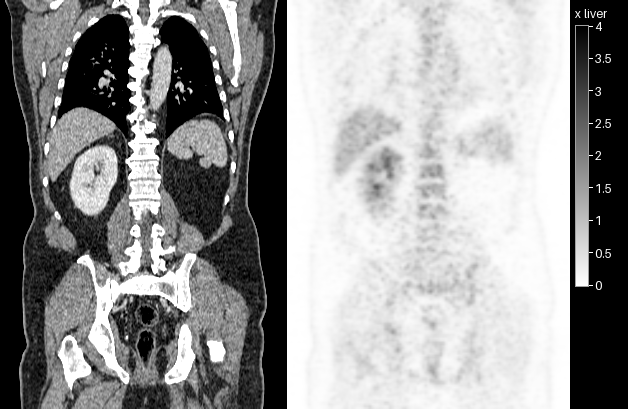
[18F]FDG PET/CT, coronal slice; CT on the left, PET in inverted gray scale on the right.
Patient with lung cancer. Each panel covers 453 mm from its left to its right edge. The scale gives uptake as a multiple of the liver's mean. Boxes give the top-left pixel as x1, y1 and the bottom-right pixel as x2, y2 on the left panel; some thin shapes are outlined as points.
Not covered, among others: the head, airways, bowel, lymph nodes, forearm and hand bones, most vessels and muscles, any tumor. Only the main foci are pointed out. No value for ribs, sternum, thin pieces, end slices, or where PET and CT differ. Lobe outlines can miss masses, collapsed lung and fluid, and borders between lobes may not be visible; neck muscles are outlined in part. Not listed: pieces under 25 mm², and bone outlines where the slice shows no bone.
The plane lies in the back part of the trunk.
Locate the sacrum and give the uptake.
At x1=110 y1=272 x2=176 y2=303; mean uptake 0.8 times the liver's.
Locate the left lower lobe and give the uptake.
At x1=165 y1=51 x2=223 y2=136; mean uptake 0.3 times the liver's.
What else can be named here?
Vertebrae (parts of 16 levels): x1=133 y1=0 x2=137 y2=1 and x1=149 y1=0 x2=157 y2=1 and x1=121 y1=0 x2=137 y2=10 and x1=149 y1=0 x2=169 y2=10 and x1=131 y1=11 x2=158 y2=29 and x1=133 y1=30 x2=153 y2=42 and x1=134 y1=45 x2=151 y2=57 and x1=135 y1=58 x2=148 y2=72 and x1=137 y1=73 x2=144 y2=83 and x1=138 y1=116 x2=142 y2=119 and x1=145 y1=122 x2=152 y2=127 and x1=145 y1=128 x2=148 y2=130 and x1=135 y1=129 x2=151 y2=142 and x1=129 y1=143 x2=156 y2=158 and x1=128 y1=161 x2=159 y2=177 and x1=129 y1=180 x2=159 y2=198 and x1=129 y1=201 x2=158 y2=219 and x1=151 y1=223 x2=162 y2=237 and x1=130 y1=225 x2=138 y2=235 and outline 157,238 159,238 159,245 163,250 166,250 170,246 172,248 173,246 174,249 170,252 165,252 164,254 158,254 158,262 154,265 151,250 152,248 154,250 156,249 and x1=125 y1=240 x2=140 y2=258 and x1=120 y1=257 x2=138 y2=275 and x1=151 y1=259 x2=166 y2=273; mean uptake 1.0 times the liver's
Right femur: x1=59 y1=336 x2=89 y2=389; mean uptake 0.5 times the liver's
Spleen: x1=167 y1=120 x2=226 y2=166; mean uptake 0.7 times the liver's
Right humerus: x1=45 y1=0 x2=53 y2=1
Right kidney: x1=70 y1=144 x2=117 y2=215; mean uptake 1.1 times the liver's
Right lower lobe: x1=57 y1=62 x2=129 y2=132; mean uptake 0.3 times the liver's
Liver: x1=48 y1=109 x2=115 y2=181; mean uptake on this slice 1.0 times the whole liver's mean
Aorta: x1=149 y1=47 x2=171 y2=112; mean uptake 0.6 times the liver's
Right ilium, acetabulum and ischium: outline 81,255 89,257 101,287 108,280 111,307 106,318 108,319 113,340 115,363 126,371 128,375 126,384 121,380 116,370 107,365 104,356 98,352 95,343 88,337 90,328 95,322 97,296 90,272 77,262; mean uptake 0.6 times the liver's
Right gluteus medius: x1=48 y1=263 x2=89 y2=342; mean uptake 0.3 times the liver's
Left gluteus maximus: x1=224 y1=289 x2=245 y2=352 and x1=217 y1=392 x2=223 y2=406; mean uptake 0.3 times the liver's
Left upper lobe: x1=160 y1=17 x2=212 y2=74; mean uptake 0.2 times the liver's
Left humerus: x1=232 y1=0 x2=236 y2=1
Left hip bone: x1=165 y1=325 x2=194 y2=384; mean uptake 0.6 times the liver's
Right ribs: x1=112 y1=0 x2=119 y2=7 and x1=122 y1=11 x2=129 y2=16 and x1=88 y1=19 x2=97 y2=25 and x1=129 y1=26 x2=132 y2=33 and x1=73 y1=32 x2=79 y2=40 and x1=65 y1=49 x2=70 y2=55 and x1=62 y1=62 x2=66 y2=70 and x1=57 y1=79 x2=63 y2=89 and x1=55 y1=98 x2=59 y2=106 and x1=50 y1=116 x2=55 y2=127 and x1=45 y1=143 x2=47 y2=153 and x1=43 y1=178 x2=47 y2=185 and x1=55 y1=212 x2=59 y2=219
Left ilium: x1=176 y1=253 x2=195 y2=310; mean uptake 0.8 times the liver's
Left ribs: x1=162 y1=9 x2=176 y2=16 and x1=182 y1=15 x2=195 y2=22 and x1=154 y1=28 x2=157 y2=35 and x1=200 y1=30 x2=207 y2=38 and x1=154 y1=38 x2=158 y2=46 and x1=210 y1=47 x2=216 y2=53 and x1=213 y1=60 x2=218 y2=68 and x1=215 y1=75 x2=220 y2=83 and x1=220 y1=92 x2=225 y2=100 and x1=224 y1=109 x2=228 y2=121 and x1=229 y1=131 x2=232 y2=142 and x1=231 y1=161 x2=234 y2=172 and x1=224 y1=195 x2=228 y2=203
Right gluteus minimus: outline 91,304 94,306 94,316 92,317 89,331 84,335 73,335 74,332 86,322
Left psoas: x1=161 y1=189 x2=176 y2=230; mean uptake 0.3 times the liver's
Left gluteus medius: x1=191 y1=259 x2=226 y2=337; mean uptake 0.3 times the liver's
Left scapula: outline 218,0 235,2 236,33 240,54 236,85 231,82 234,74 234,47 224,11; mean uptake 0.5 times the liver's
Right scapula: x1=49 y1=0 x2=62 y2=8 and x1=42 y1=62 x2=44 y2=74
Right psoas: x1=109 y1=191 x2=129 y2=250; mean uptake 0.4 times the liver's
Right iliopsoas: x1=95 y1=261 x2=108 y2=277
Right upper lobe: x1=64 y1=15 x2=129 y2=85; mean uptake 0.2 times the liver's
Left femur: x1=207 y1=340 x2=224 y2=361; mean uptake 0.3 times the liver's
On PET there is increased uptake at x1=84 y1=165 x2=85 y2=168, x1=86 y1=184 x2=92 y2=188 and x1=97 y1=158 x2=102 y2=168, in or next to the right kidney (highest among them: peak uptake 2.5 times the liver's mean).